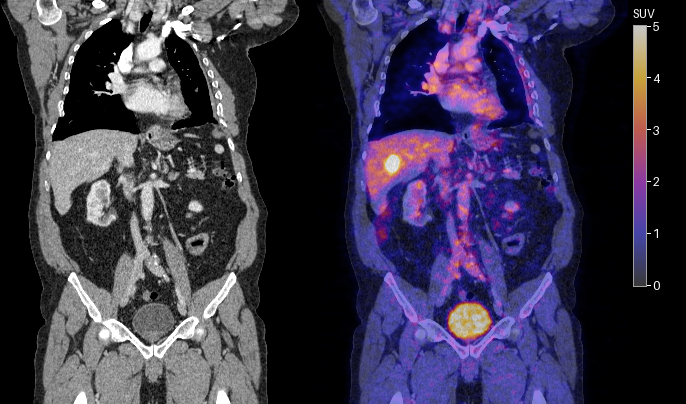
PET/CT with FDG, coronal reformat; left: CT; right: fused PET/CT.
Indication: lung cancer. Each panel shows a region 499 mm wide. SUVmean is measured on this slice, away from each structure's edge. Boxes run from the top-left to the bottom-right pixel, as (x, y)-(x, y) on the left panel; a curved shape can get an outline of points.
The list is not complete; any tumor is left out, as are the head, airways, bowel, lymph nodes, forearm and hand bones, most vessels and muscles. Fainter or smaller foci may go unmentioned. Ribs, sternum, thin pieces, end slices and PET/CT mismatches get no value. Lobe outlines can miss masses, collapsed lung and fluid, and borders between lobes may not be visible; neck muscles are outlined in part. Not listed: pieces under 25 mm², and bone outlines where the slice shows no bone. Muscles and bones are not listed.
The plane lies in the middle of the trunk.
| Structure | Location | Uptake |
|---|---|---|
| left adrenal gland | (168, 174)-(177, 179) and (164, 164)-(167, 172) | - |
| right adrenal gland | (116, 164)-(121, 171) | - |
| urinary bladder | (132, 303)-(173, 336) | peak over SUV 5, where the scale ends |
| left kidney | (188, 202)-(199, 210) | - |
| right kidney | (86, 179)-(114, 226) | SUVmean about 1.7, below the liver |
| liver | (49, 129)-(119, 214) and (130, 134)-(137, 151) | SUVmean about 2.3 away from the focus |
| left lower lobe | (172, 108)-(215, 128) | - |
| right lower lobe | (52, 98)-(138, 139) | SUVmean about 0.3, well below the liver |
| right middle lobe | (63, 76)-(119, 112) | SUVmean about 0.7, well below the liver |
| left upper lobe | (165, 35)-(211, 111) | SUVmean about 0.5, well below the liver |
| right upper lobe | (70, 19)-(131, 79) | SUVmean about 0.5, well below the liver |
| pancreas | (186, 170)-(203, 178) | SUVmean about 1.6, below the liver |
| spleen | (214, 144)-(223, 152) | - |
| stomach | (148, 130)-(177, 149) | SUVmean about 1.7, below the liver |
| left thyroid lobe | (152, 0)-(165, 20) | SUVmean about 1.8, below the liver |
| right thyroid lobe | (130, 0)-(140, 20) | SUVmean about 1.4, below the liver |
| myocardium | (167, 83)-(187, 116) | SUVmean about 2.1, similar to the liver |
| left atrium | (127, 81)-(168, 113) | SUVmean about 2.2, similar to the liver |
| left ventricle | (169, 92)-(171, 108) | - |
| aorta | (141, 182)-(153, 223) and (136, 40)-(159, 60) | SUVmean about 2.2, similar to the liver |
| left iliac artery | (175, 283)-(184, 304) | - |
| right iliac artery | (130, 284)-(135, 294) | - |
| left iliac vein | (148, 262)-(163, 275) | SUVmean about 2.1, similar to the liver |
| left external iliac vein | (177, 303)-(185, 315) | - |
| right common iliac vein | (131, 255)-(143, 282) | SUVmean about 2.1, similar to the liver |
| right iliac vein | (120, 293)-(128, 307) | - |
| inferior vena cava | (116, 132)-(133, 165) and (129, 212)-(148, 254) and (122, 175)-(133, 199) | SUVmean about 2.0, similar to the liver |
| portal and splenic vein | (186, 166)-(194, 172) | - |
| pulmonary artery | (147, 59)-(163, 71) and (135, 68)-(144, 71) | SUVmean about 2.5, similar to the liver |
There is a focus of increased uptake in the liver (peak over SUV 5, where the scale ends), at (68, 154)-(83, 174). Focal uptake in the chest, right of the midline, next to the right middle lobe, at (107, 84)-(119, 90): peak SUV 3.6 in this picture.